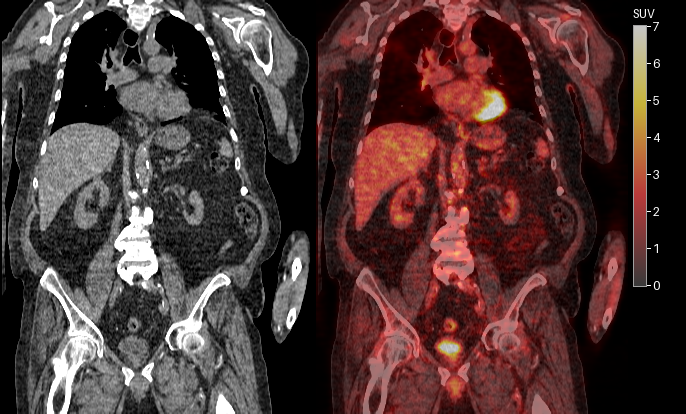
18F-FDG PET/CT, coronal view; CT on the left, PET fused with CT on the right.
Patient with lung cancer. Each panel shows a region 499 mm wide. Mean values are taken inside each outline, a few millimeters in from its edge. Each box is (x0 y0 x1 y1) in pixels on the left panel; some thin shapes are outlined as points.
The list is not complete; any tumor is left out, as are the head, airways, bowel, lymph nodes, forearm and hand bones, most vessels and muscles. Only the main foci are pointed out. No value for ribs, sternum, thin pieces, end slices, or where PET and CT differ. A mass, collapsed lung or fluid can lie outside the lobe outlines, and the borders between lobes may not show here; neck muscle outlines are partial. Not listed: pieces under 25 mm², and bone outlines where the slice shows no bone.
The plane lies in the middle of the trunk.
Anatomy and uptake:
Left adrenal: (159 159 174 173)
Right adrenal: (104 157 114 171)
Bladder: (118 335 147 355); peak above the display maximum of SUV 7
Left kidney: (183 191 203 224); mean SUV 2.2
Right kidney: (74 178 109 229); mean SUV 2.5
Liver: (38 124 119 229); mean SUV 2.8
Lower lobe of the left lung: (214 116 224 123)
Lower lobe of the right lung: (51 92 121 132); mean SUV 0.7
Middle lobe of the right lung: (61 82 107 96); mean SUV 0.7
Upper lobe of the left lung: (155 17 224 117); mean SUV 0.6
Upper lobe of the right lung: (63 11 125 89); mean SUV 0.7
Pancreas: (183 155 193 162)
Spleen: (219 139 232 156); mean SUV 2.4
Stomach with its contents: (154 126 189 149); mean SUV 2.0
Heart muscle: (158 88 189 119); above the display maximum of SUV 7
Left atrium: (121 82 165 113); mean SUV 2.6
Left ventricle: (159 96 174 111)
Aorta: (134 144 149 192) and (143 39 158 53); mean SUV 2.7
Left iliac artery: (155 283 162 293) and (162 298 168 308)
Left iliac vein: (146 279 154 291) and (159 305 167 314)
Right iliac vein: (108 277 121 306); mean SUV 2.1
Portal or splenic vein: (173 155 181 162)
Pulmonary artery: (107 69 135 83) and (148 56 164 72); mean SUV 2.4
Left gluteus medius: (224 298 235 316)
Right gluteus medius: (34 290 51 349); mean SUV 1.2
Left gluteus minimus: (206 290 222 327); mean SUV 1.0
Right gluteus minimus: (51 296 65 346); mean SUV 1.0
Left iliopsoas muscle: (162 255 213 319) and (202 341 213 376); mean SUV 1.0
Right iliopsoas muscle: outline 113,221 116,223 114,258 112,259 114,260 114,274 112,275 109,293 97,316 91,321 70,299 63,289 63,283 70,288 85,291 90,264 108,239; mean SUV 1.1
Left iliac bone and acetabulum: outline 218,274 227,275 229,282 226,286 223,284 216,287 209,294 201,309 201,325 185,333 180,347 175,349 167,347 165,337 171,324 180,322 190,316 195,303 210,286 214,275; mean SUV 1.4
Left pubis: (141 362 153 381); mean SUV 1.7
Right iliac bone and acetabulum: outline 47,268 53,270 69,299 100,333 104,347 101,357 97,355 97,348 90,342 81,338 71,338 68,334 70,322 62,303 51,291 40,284 40,279; mean SUV 1.5
Right pubis: (122 367 133 385)
Left femur: (182 332 203 351) and (216 393 234 413); mean SUV 1.1
Right femur: (46 335 95 413); mean SUV 1.0
Left humerus: (240 19 271 74); mean SUV 1.0
Right humerus: (2 112 3 117)
Left scapula: (222 17 244 42) and (248 6 263 18); mean SUV 1.4
Right scapula: outline 80,0 82,0 81,5 77,6 69,14 59,18 53,24 50,44 40,42 41,36 48,35 52,18 51,13 44,4 51,2 54,14 63,15 71,11; mean SUV 1.1
Vertebrae (parts of six levels): (124 0 132 1) and (145 0 161 3) and (122 2 130 3) and (127 6 150 20) and (132 21 144 29) and (127 217 147 235) and (121 242 149 261) and (119 266 152 284); mean SUV 2.0
Right ribs: (107 0 118 6) and (83 11 92 20) and (71 22 78 31) and (63 37 69 46) and (60 52 65 63) and (57 69 62 78) and (55 90 60 100) and (49 112 53 123) and (41 140 45 154) and (33 178 36 186)
Left ribs: (153 7 157 12) and (171 9 184 20) and (195 24 203 29) and (205 37 213 44) and (212 52 218 61) and (216 71 222 78) and (219 86 224 96) and (223 107 229 117) and (230 129 236 141) and (235 157 239 168) and (241 187 246 194)